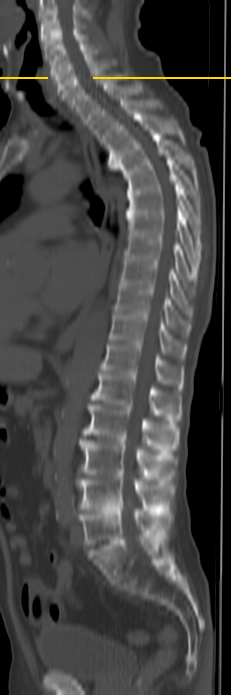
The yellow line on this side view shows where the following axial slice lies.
The slice is at C6.
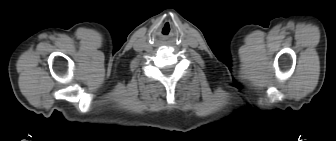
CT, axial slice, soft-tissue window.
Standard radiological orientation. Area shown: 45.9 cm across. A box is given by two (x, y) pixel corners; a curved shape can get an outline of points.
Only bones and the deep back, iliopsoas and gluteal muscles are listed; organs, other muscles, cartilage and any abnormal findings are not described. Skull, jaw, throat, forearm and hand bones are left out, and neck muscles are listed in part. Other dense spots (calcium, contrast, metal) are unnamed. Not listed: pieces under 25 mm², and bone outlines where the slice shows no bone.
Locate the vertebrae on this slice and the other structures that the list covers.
C6 vertebra: (145, 47)-(184, 66). Part of C7: outline (182, 60) (187, 60) (189, 63) (174, 85) (173, 102) (168, 102) (166, 87) (158, 79) (148, 76) (143, 68) (151, 66) (168, 78). Right clavicle: (79, 91)-(90, 111). Left humerus: (273, 48)-(295, 80). Right humerus: (48, 52)-(74, 83). Left scapula at (268, 88)-(281, 97). The right scapula is at (55, 84)-(82, 102). Left deep back muscles (part) at (176, 82)-(196, 106). Right deep back muscles (part) at (140, 82)-(163, 106).